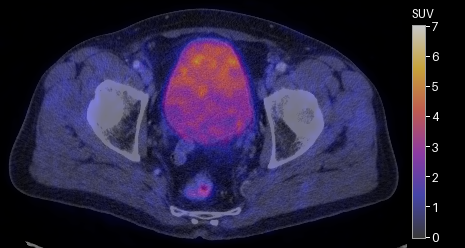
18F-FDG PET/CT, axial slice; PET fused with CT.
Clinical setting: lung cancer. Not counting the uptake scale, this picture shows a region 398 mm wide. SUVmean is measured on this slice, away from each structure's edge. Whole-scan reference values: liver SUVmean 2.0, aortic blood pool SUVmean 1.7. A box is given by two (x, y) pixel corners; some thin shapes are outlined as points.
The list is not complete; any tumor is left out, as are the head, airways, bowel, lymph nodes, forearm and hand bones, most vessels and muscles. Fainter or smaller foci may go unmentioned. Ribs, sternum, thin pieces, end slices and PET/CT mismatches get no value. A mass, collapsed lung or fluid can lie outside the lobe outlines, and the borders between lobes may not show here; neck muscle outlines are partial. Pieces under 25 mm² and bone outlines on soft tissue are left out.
Pelvis.
Structures:
- Urinary bladder: (165, 39)-(252, 142); peak SUV 5.1 in this picture
- Left external iliac or femoral artery: (277, 61)-(286, 71)
- Right external iliac or femoral artery: (133, 60)-(140, 68)
- Left external iliac or femoral vein: (266, 71)-(277, 86)
- Right external iliac or femoral vein: (140, 67)-(153, 83)
- Left gluteus maximus: (241, 158)-(374, 222); SUVmean about 0.6
- Right gluteus maximus: outline (41, 143) (73, 163) (108, 168) (136, 178) (165, 204) (168, 219) (160, 219) (106, 194) (38, 179) (33, 164); SUVmean about 0.6
- Left gluteus medius: (318, 101)-(370, 168); SUVmean about 0.8
- Right gluteus medius: (38, 87)-(79, 157); SUVmean about 0.8
- Left gluteus minimus: outline (344, 94) (350, 97) (350, 108) (339, 134) (313, 159) (303, 160) (331, 123); SUVmean about 0.9
- Right gluteus minimus: outline (72, 94) (79, 101) (86, 122) (102, 145) (86, 142) (70, 123) (67, 111); SUVmean about 0.9
- Left iliopsoas: (281, 61)-(330, 88); SUVmean about 0.8
- Right iliopsoas: (86, 52)-(137, 85); SUVmean about 0.9
- Left ilium and acetabulum: (264, 87)-(323, 168); SUVmean about 0.4
- Right ilium and acetabulum: (87, 80)-(148, 160); SUVmean about 0.4
- Sacrum: outline (170, 206) (189, 212) (226, 212) (235, 208) (240, 210) (236, 214) (223, 214) (217, 217) (215, 225) (209, 219) (200, 217) (197, 218) (197, 222) (192, 222) (192, 217) (188, 214) (175, 216) (170, 211)
- Left femur: (301, 113)-(308, 121)
Increased uptake in or close to the urinary bladder lies at (181, 68)-(191, 82), (191, 48)-(220, 68) and (218, 55)-(237, 81); brightest of these: peak SUV 5.1 in this picture.